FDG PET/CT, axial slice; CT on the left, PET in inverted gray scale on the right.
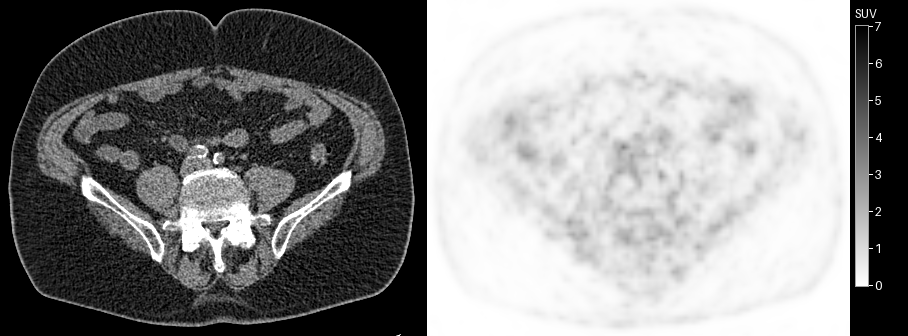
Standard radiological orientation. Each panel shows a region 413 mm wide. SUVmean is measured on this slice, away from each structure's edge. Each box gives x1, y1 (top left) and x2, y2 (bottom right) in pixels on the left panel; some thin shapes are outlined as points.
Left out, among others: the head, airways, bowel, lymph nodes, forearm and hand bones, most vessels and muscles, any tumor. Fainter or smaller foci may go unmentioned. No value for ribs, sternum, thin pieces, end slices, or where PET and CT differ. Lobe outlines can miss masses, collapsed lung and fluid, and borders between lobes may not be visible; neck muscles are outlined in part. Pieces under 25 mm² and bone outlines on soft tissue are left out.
Lower abdomen, at the iliac crests.
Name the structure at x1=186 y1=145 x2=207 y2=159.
Right common iliac artery.
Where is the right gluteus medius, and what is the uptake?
Outline 88,203 107,208 125,220 144,240 144,252 135,250 95,219 86,208; SUVmean 0.7.
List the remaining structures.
Right common iliac vein: x1=180 y1=159 x2=196 y2=176
Left common iliac artery: x1=212 y1=153 x2=225 y2=164
Left deep back muscles: x1=226 y1=246 x2=270 y2=285; SUVmean 0.9
Left gluteus medius: x1=291 y1=197 x2=344 y2=245; SUVmean 0.6
Left psoas: x1=248 y1=166 x2=291 y2=205; SUVmean 1.0
Left ilium: outline 343,171 350,171 350,185 300,219 291,229 284,252 275,258 272,237 278,223 319,196; SUVmean 1.2
Right ilium: outline 83,176 99,183 129,213 153,225 164,243 160,262 152,258 148,243 136,228 111,208 83,195 80,185; SUVmean 1.3
Right iliacus: x1=112 y1=193 x2=147 y2=216
Right deep back muscles: x1=168 y1=242 x2=213 y2=287; SUVmean 0.8
Vertebrae (parts of two levels): x1=183 y1=168 x2=234 y2=182 and outline 235,203 244,203 252,214 265,214 270,222 250,226 254,239 248,247 246,234 231,228 220,245 220,261 224,265 220,272 215,269 214,248 207,236 194,233 187,240 190,250 185,250 181,231 163,227 168,220 176,222 185,206 207,211 and x1=228 y1=231 x2=245 y2=245 and x1=188 y1=233 x2=202 y2=250; SUVmean 1.2
Left common iliac vein: x1=197 y1=159 x2=211 y2=167
Right psoas: x1=137 y1=166 x2=177 y2=212; SUVmean 0.9